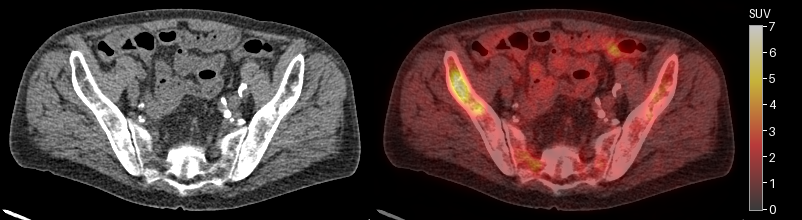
[18F]FDG PET/CT, axial slice; left: CT; right: fused PET/CT.
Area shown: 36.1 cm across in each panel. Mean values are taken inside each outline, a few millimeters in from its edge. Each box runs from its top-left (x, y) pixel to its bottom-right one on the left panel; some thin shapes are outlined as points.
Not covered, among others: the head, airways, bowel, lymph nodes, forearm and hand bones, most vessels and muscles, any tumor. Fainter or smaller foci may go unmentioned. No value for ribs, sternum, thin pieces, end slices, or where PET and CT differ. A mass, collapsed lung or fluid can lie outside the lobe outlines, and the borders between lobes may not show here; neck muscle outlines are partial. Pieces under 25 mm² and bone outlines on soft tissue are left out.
The slice passes through the pelvis.
Structures:
- Left iliac artery: (238, 83) to (246, 96)
- Right iliac artery: (137, 68) to (145, 77)
- Left iliac vein: (227, 94) to (242, 110)
- Right iliac vein: (127, 82) to (139, 99)
- Right deep back muscles: (155, 182) to (174, 190)
- Left gluteus maximus: outline (320, 140) (331, 140) (334, 146) (325, 158) (265, 184) (249, 187) (250, 179) (280, 155); SUVmean 1.0
- Right gluteus maximus: outline (43, 132) (56, 132) (96, 149) (128, 172) (136, 184) (126, 184) (82, 162) (49, 153) (35, 141) (35, 137); SUVmean 0.9
- Left gluteus medius: outline (324, 63) (336, 71) (342, 83) (339, 117) (333, 130) (270, 151) (286, 126) (303, 109) (317, 101) (323, 85); SUVmean 1.1
- Right gluteus medius: outline (46, 58) (52, 91) (67, 108) (105, 135) (108, 148) (98, 147) (76, 134) (41, 130) (33, 124) (29, 111) (30, 86) (38, 66); SUVmean 1.2
- Left gluteus minimus: outline (314, 58) (323, 62) (316, 91) (305, 107) (284, 121) (284, 115) (303, 90) (307, 65); SUVmean 1.1
- Right gluteus minimus: outline (60, 52) (65, 55) (69, 84) (88, 106) (94, 121) (73, 107) (58, 90) (53, 77) (53, 57); SUVmean 1.2
- Left iliopsoas: outline (294, 42) (299, 42) (302, 48) (286, 65) (273, 96) (258, 104) (241, 77) (241, 68) (253, 62) (264, 72) (269, 72) (284, 49); SUVmean 1.4
- Right iliopsoas: outline (72, 38) (80, 38) (106, 71) (121, 57) (134, 63) (136, 73) (116, 99) (107, 97) (98, 87) (83, 54) (70, 44); SUVmean 1.3
- Left ilium: outline (300, 54) (303, 73) (299, 96) (280, 118) (253, 170) (243, 178) (235, 179) (241, 145) (252, 118) (274, 96) (287, 66); SUVmean 2.3
- Right ilium: outline (72, 51) (82, 54) (97, 87) (125, 118) (136, 159) (133, 171) (121, 164) (103, 126) (73, 87); SUVmean 1.8 outside the foci
- Sacrum: (129, 123) to (245, 191); SUVmean 2.0
A focus of increased uptake lies in the right ilium, at (76, 70) to (94, 102); peak SUV 6.2 in this picture. There is a focus of increased uptake in the right ilium (peak SUV 4.8 in this picture), at (99, 104) to (107, 112).